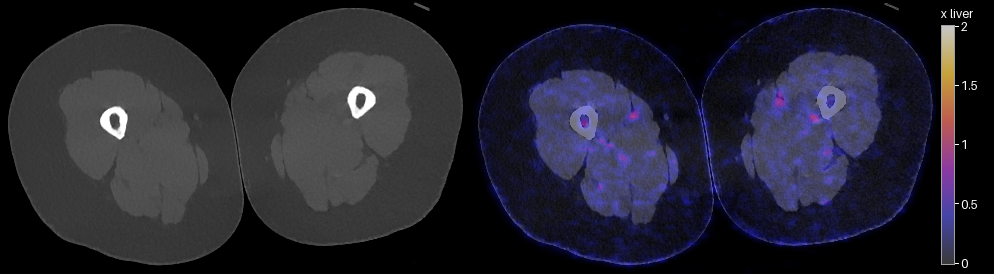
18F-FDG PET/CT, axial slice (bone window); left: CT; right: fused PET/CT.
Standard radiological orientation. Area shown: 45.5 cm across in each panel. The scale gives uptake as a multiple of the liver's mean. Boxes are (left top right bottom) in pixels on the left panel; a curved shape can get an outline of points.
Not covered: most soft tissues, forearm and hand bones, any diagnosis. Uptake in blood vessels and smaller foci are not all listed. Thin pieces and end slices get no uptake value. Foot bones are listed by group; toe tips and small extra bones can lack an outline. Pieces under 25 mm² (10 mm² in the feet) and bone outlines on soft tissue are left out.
Thighs.
The left femur is at (347 85 377 117), mean uptake 0.2 times the liver's. The right femur is at (100 105 128 139), mean uptake 0.3 times the liver's.